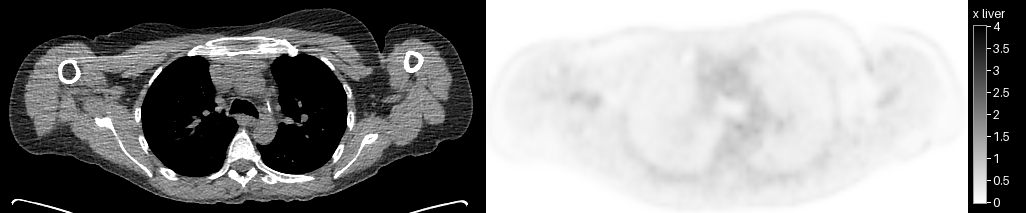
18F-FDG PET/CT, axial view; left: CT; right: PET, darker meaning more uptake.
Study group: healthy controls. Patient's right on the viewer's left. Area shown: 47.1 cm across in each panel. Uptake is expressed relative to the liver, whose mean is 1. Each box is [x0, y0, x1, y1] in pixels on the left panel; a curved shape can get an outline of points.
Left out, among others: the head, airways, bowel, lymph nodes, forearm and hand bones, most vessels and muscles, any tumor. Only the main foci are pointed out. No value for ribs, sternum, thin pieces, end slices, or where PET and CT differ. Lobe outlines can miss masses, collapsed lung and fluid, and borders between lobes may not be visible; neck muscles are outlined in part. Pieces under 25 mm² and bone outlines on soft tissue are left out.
Thoracic level.
On this slice:
Lower lobe of the left lung: [257, 135, 327, 173]; about 0.3 x liver
Lower lobe of the right lung: [170, 128, 235, 174]; about 0.3 x liver
Upper lobe of the left lung: [272, 56, 345, 157]; about 0.3 x liver
Upper lobe of the right lung: [142, 59, 236, 165]; about 0.3 x liver
Aorta: [237, 68, 267, 101] and [254, 108, 278, 142]; about 0.9 x liver
Left paraspinal muscles: [248, 178, 272, 191]
Right paraspinal muscles: [210, 180, 240, 194]; about 0.4 x liver
Left humerus: [403, 51, 423, 72]; about 0.3 x liver
Right humerus: [58, 59, 80, 83]; about 0.3 x liver
Left scapula: [335, 134, 377, 176]
Right scapula: outline 103,117 109,118 124,149 143,165 150,172 150,175 123,151 109,128 97,124 96,118
Sternum: [212, 37, 270, 55]
Vertebrae (parts of two levels): [228, 130, 255, 160] and [247, 169, 255, 174] and [228, 170, 237, 176] and [228, 175, 254, 185] and [264, 175, 274, 183]; about 0.8 x liver
Right ribs: [188, 47, 197, 55] and [148, 69, 160, 85] and [136, 109, 140, 122] and [139, 136, 147, 152] and [209, 161, 229, 179] and [161, 169, 177, 179]
Left ribs: [284, 41, 297, 55] and [322, 58, 334, 69] and [344, 86, 351, 97] and [347, 112, 352, 129] and [333, 146, 343, 162] and outline 257,155 265,166 274,171 289,175 303,175 311,179 294,182 276,180 256,166 254,160